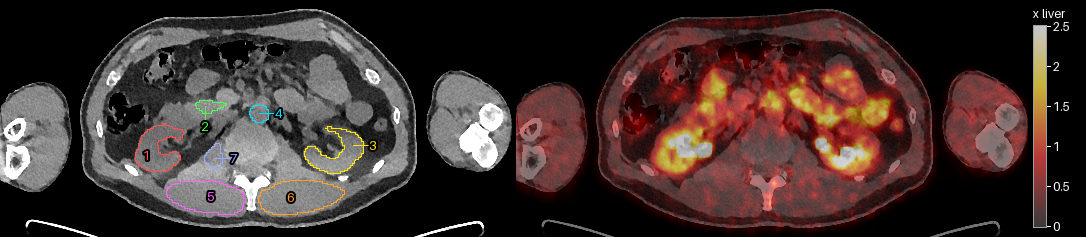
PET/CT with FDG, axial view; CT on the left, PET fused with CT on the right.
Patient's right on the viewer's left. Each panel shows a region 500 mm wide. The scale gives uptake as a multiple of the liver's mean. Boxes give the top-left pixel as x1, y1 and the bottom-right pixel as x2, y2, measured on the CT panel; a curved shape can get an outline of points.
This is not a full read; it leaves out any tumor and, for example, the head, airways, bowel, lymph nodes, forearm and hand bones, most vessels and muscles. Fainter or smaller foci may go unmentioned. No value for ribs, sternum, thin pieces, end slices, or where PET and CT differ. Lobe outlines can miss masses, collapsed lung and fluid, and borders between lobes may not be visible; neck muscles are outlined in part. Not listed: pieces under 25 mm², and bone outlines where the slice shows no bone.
Abdomen.
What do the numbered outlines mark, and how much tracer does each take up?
1: right kidney, about 1.6 x liver
2: pancreas
3: left kidney, about 1.7 x liver
4: aorta, about 1.0 x liver
5: right paraspinal muscles, about 0.3 x liver
6: left paraspinal muscles, about 0.3 x liver
7: right psoas muscle, about 0.3 x liver
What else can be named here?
IVC: x1=213 y1=109 x2=235 y2=124
Left psoas muscle: x1=278 y1=143 x2=299 y2=168; about 0.3 x liver
Vertebrae (parts of two levels): x1=232 y1=171 x2=237 y2=179 and x1=264 y1=171 x2=272 y2=179 and outline 239,175 246,178 249,183 258,177 264,177 269,181 266,187 259,187 255,192 254,210 247,210 247,194 243,188 233,183; about 0.6 x liver
Right ribs: x1=107 y1=72 x2=119 y2=85 and x1=97 y1=121 x2=102 y2=135 and x1=124 y1=164 x2=137 y2=174
Left ribs: x1=366 y1=69 x2=379 y2=83 and x1=394 y1=107 x2=399 y2=122 and x1=373 y1=159 x2=384 y2=172 and x1=338 y1=175 x2=348 y2=180
On PET there is increased uptake at x1=299 y1=138 x2=313 y2=151 and x1=315 y1=147 x2=351 y2=167, in or next to the left kidney (brightest of these: peak above the display maximum of 2.5 x liver). Increased uptake in or close to the right kidney lies at x1=151 y1=133 x2=195 y2=157; peak above the display maximum of 2.5 x liver.
There is increased uptake at x1=311 y1=116 x2=319 y2=123 (up to 2.3 x liver).